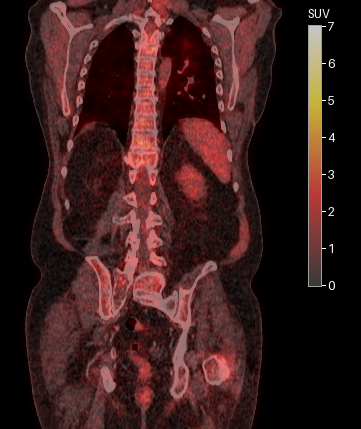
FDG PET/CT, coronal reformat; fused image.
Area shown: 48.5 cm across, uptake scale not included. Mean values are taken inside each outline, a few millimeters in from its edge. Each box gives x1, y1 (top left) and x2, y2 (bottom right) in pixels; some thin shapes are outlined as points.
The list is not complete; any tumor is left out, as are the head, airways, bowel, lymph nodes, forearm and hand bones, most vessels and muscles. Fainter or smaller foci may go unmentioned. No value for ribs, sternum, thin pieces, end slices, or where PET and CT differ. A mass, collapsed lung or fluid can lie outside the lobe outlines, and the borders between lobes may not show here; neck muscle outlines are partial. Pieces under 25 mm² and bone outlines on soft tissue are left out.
The plane lies in the back part of the trunk.
[{"structure": "left kidney", "location": "x1=178 y1=165 x2=206 y2=199", "uptake": "SUVmean 2.1"}, {"structure": "liver", "location": "x1=84 y1=126 x2=92 y2=128"}, {"structure": "left lower lobe", "location": "x1=162 y1=17 x2=219 y2=140", "uptake": "SUVmean 0.7"}, {"structure": "right lower lobe", "location": "x1=77 y1=58 x2=133 y2=143", "uptake": "SUVmean 0.6"}, {"structure": "left upper lobe", "location": "x1=206 y1=49 x2=209 y2=53"}, {"structure": "right upper lobe", "location": "x1=93 y1=26 x2=133 y2=61", "uptake": "SUVmean 0.6"}, {"structure": "spleen", "location": "x1=183 y1=120 x2=229 y2=183", "uptake": "SUVmean 2.0"}, {"structure": "aorta", "location": "x1=157 y1=56 x2=172 y2=91", "uptake": "SUVmean 1.4"}, {"structure": "left deep back muscles", "location": "x1=152 y1=0 x2=170 y2=14", "uptake": "SUVmean 2.0"}, {"structure": "right deep back muscles", "location": "x1=127 y1=0 x2=145 y2=16", "uptake": "SUVmean 1.2"}, {"structure": "right gluteus maximus", "location": "x1=42 y1=296 x2=87 y2=424", "uptake": "SUVmean 0.7"}, {"structure": "left gluteus medius", "location": "x1=194 y1=272 x2=237 y2=349", "uptake": "SUVmean 0.8"}, {"structure": "right gluteus medius", "location": "x1=72 y1=262 x2=97 y2=319", "uptake": "SUVmean 0.9"}, {"structure": "left gluteus minimus", "location": "x1=199 y1=337 x2=203 y2=342"}, {"structure": "left iliacus", "location": "x1=179 y1=274 x2=193 y2=286"}, {"structure": "left psoas", "location": "x1=164 y1=206 x2=170 y2=224 and x1=166 y1=229 x2=170 y2=241"}, {"structure": "left ilium and ischium", "location": "outline 209,260 215,262 217,267 211,273 198,279 190,296 190,323 186,332 186,351 183,356 187,369 186,389 182,396 173,398 173,395 169,392 174,379 173,354 183,331 181,324 173,319 179,301 179,290 180,288 186,290 191,287 197,275 201,273 202,268", "uptake": "SUVmean 1.3"}, {"structure": "right ilium", "location": "x1=85 y1=255 x2=111 y2=319", "uptake": "SUVmean 1.7"}, {"structure": "right ischium", "location": "x1=101 y1=365 x2=114 y2=392", "uptake": "SUVmean 1.1"}, {"structure": "right hip bone", "location": "x1=110 y1=348 x2=114 y2=359"}, {"structure": "sacrum", "location": "x1=112 y1=268 x2=177 y2=317", "uptake": "SUVmean 1.4"}, {"structure": "left femur", "location": "x1=202 y1=356 x2=228 y2=383", "uptake": "SUVmean 1.6"}, {"structure": "left scapula", "location": "outline 216,15 223,17 227,21 233,17 238,17 236,27 232,32 232,50 237,69 237,91 231,110 227,105 232,85 232,37 225,25 214,20 and x1=247 y1=0 x2=257 y2=3", "uptake": "SUVmean 1.1"}, {"structure": "right scapula", "location": "outline 55,2 64,4 65,16 73,26 92,24 91,27 79,29 70,39 64,77 65,95 69,107 67,115 62,110 61,92 70,37 68,30 59,17 51,10 50,6", "uptake": "SUVmean 1.2"}, {"structure": "vertebrae (parts of 16 levels)", "location": "x1=144 y1=7 x2=158 y2=16 and x1=128 y1=13 x2=146 y2=25 and x1=154 y1=17 x2=164 y2=25 and x1=138 y1=26 x2=158 y2=46 and x1=138 y1=45 x2=156 y2=59 and x1=136 y1=60 x2=154 y2=72 and x1=136 y1=73 x2=153 y2=87 and x1=134 y1=86 x2=156 y2=100 and x1=134 y1=101 x2=156 y2=115 and x1=132 y1=116 x2=156 y2=132 and x1=130 y1=133 x2=158 y2=149 and x1=128 y1=152 x2=156 y2=168 and x1=129 y1=170 x2=136 y2=183 and x1=147 y1=170 x2=156 y2=184 and x1=124 y1=191 x2=135 y2=205 and x1=151 y1=191 x2=156 y2=203 and outline 130,210 133,210 135,218 139,221 137,223 136,239 130,222 117,224 112,220 112,217 123,217 and x1=146 y1=210 x2=161 y2=226 and outline 130,230 132,234 132,241 135,242 137,238 139,240 137,242 137,248 134,251 134,256 131,245 129,243 124,244 and x1=147 y1=230 x2=161 y2=246 and x1=124 y1=249 x2=137 y2=267 and x1=151 y1=253 x2=165 y2=265", "uptake": "SUVmean 2.3"}, {"structure": "right ribs", "location": "x1=105 y1=17 x2=128 y2=27 and x1=132 y1=30 x2=138 y2=36 and x1=89 y1=41 x2=97 y2=50 and x1=135 y1=41 x2=137 y2=48 and x1=84 y1=54 x2=90 y2=63 and x1=80 y1=69 x2=85 y2=76 and x1=77 y1=82 x2=83 y2=89 and x1=77 y1=97 x2=81 y2=106 and x1=73 y1=116 x2=76 y2=126 and x1=67 y1=141 x2=71 y2=151 and x1=124 y1=157 x2=126 y2=162 and x1=61 y1=169 x2=65 y2=177 and x1=65 y1=200 x2=67 y2=209"}, {"structure": "left ribs", "location": "x1=166 y1=19 x2=172 y2=23 and x1=204 y1=28 x2=209 y2=36 and x1=160 y1=32 x2=162 y2=38 and x1=212 y1=47 x2=217 y2=53 and x1=215 y1=58 x2=220 y2=66 and x1=216 y1=71 x2=221 y2=80 and x1=216 y1=84 x2=221 y2=95 and x1=218 y1=101 x2=222 y2=111 and x1=221 y1=122 x2=225 y2=132 and x1=228 y1=150 x2=231 y2=162 and x1=233 y1=182 x2=237 y2=190"}]